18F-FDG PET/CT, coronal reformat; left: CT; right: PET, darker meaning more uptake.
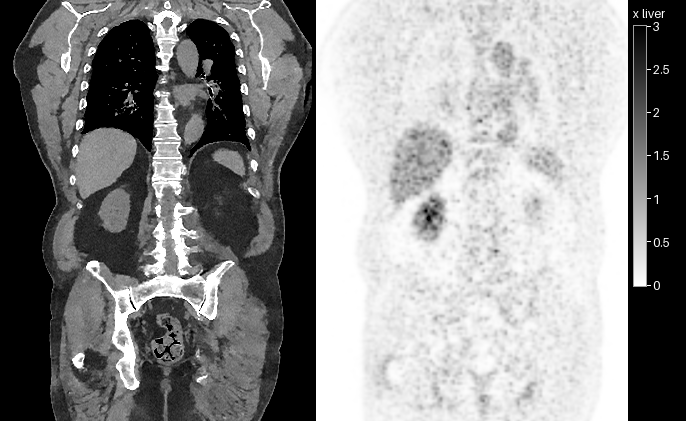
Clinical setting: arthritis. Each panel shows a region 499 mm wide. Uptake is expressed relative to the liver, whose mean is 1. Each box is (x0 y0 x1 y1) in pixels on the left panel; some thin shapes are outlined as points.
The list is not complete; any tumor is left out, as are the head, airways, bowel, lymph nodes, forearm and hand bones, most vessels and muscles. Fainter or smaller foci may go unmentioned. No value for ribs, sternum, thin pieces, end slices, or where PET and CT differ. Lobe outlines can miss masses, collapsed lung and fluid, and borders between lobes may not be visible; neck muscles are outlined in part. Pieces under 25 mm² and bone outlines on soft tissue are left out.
The plane lies in the back part of the trunk.
The right kidney is at (98 187 129 231). Liver, (76 127 135 198), here 1.0 times the whole liver's mean. Left lower lobe (191 64 249 153) and (197 56 202 73): mean uptake 0.3 times the liver's. Right lower lobe, (82 60 156 149), mean uptake 0.3 times the liver's. The left upper lobe is at (186 19 235 69), mean uptake 0.3 times the liver's. Right upper lobe, (91 19 154 78), mean uptake 0.3 times the liver's. The spleen is at (212 149 244 175), mean uptake 0.8 times the liver's. The aorta is at (177 39 197 75) and (183 114 203 143), mean uptake 0.9 times the liver's. Left deep back muscles, (171 0 189 13), mean uptake 0.5 times the liver's. Right deep back muscles, (141 0 161 11), mean uptake 0.4 times the liver's. Left gluteus maximus (195 300 265 420): mean uptake 0.3 times the liver's. The right gluteus maximus is at (65 371 100 420), mean uptake 0.3 times the liver's. Left gluteus medius (218 267 248 335): mean uptake 0.2 times the liver's. Right gluteus medius (65 272 102 349): mean uptake 0.2 times the liver's. Right gluteus minimus: (104 302 112 341). Right psoas: (140 191 151 245). Right iliacus: (104 271 128 288). Left ilium, outline 224,261 232,261 234,264 224,272 217,284 215,316 213,319 208,319 199,313 206,295 206,277, mean uptake 0.3 times the liver's. Left ischium at (196 374 207 383). Left hip bone at (196 350 199 358). The right hip bone is at outline 89,261 97,262 101,274 112,289 116,291 128,289 128,300 134,310 126,316 126,328 134,351 133,374 135,380 139,382 137,388 132,390 124,386 115,366 121,356 121,351 112,343 112,332 115,329 115,299 104,284 85,268, mean uptake 0.3 times the liver's. The sacrum is at (129 275 206 311), mean uptake 0.3 times the liver's. Right femur at (73 352 83 366). The left scapula is at outline 262,0 268,0 270,4 259,6 252,12 251,18 260,30 262,36 261,53 270,65 265,86 262,62 259,56 261,37 257,27 252,24 248,12 241,8 254,9 and (226 5 238 8), mean uptake 0.5 times the liver's. Right scapula, outline 63,0 67,0 79,12 101,9 106,6 100,10 87,11 79,17 75,28 69,36 70,49 67,70 63,69 61,56 68,49 68,34 76,23 77,16 62,3, mean uptake 0.4 times the liver's. Vertebrae (parts of 16 levels), (164 1 170 8) and (154 10 180 20) and (154 20 178 40) and (157 42 175 54) and (157 55 170 68) and (161 67 167 70) and (157 99 170 106) and (155 107 175 121) and (154 124 179 139) and (153 142 181 159) and (152 161 182 180) and (152 182 181 200) and (174 204 192 219) and (155 205 159 215) and (171 219 196 243) and (153 224 163 239) and outline 181,239 185,246 196,246 199,250 185,253 182,256 182,259 180,259 174,249 175,246 180,245 and (149 242 164 258) and (144 257 163 275) and (178 257 201 274) and (166 275 173 276), mean uptake 0.5 times the liver's. Right ribs at (149 22 154 29) and (97 27 107 35) and (88 46 95 55) and (83 64 89 71) and (80 81 87 89) and (80 99 85 109) and (76 120 81 129) and (72 145 76 156) and (69 175 74 185) and (77 202 81 208). Left ribs: (216 17 227 24) and (178 22 185 29) and (230 32 238 41) and (236 50 242 56) and (238 65 245 74) and (241 84 246 94) and (243 105 248 115) and (247 129 254 139) and (251 160 257 170) and (182 166 184 171) and (249 187 259 196).
On PET there is increased uptake at (107 207 120 223), in or next to the right kidney (peak above 3 times the liver's mean, the top of the scale).